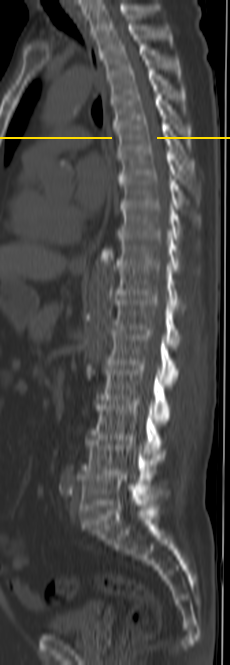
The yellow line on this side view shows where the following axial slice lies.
The slice is at T6.
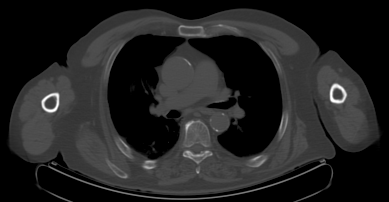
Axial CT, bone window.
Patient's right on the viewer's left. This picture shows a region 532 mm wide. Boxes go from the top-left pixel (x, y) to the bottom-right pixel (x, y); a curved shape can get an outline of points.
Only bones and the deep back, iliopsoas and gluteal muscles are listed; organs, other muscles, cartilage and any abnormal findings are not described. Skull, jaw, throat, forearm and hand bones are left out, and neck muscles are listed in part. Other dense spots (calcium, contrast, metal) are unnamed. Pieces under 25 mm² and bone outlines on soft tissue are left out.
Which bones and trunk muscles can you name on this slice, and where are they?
Structures:
- Part of T5: (196, 167) to (199, 172)
- T6 vertebra: (184, 120) to (209, 146) and (183, 151) to (212, 163)
- Left 4th rib: (262, 46) to (280, 73)
- Left 5th rib: (279, 113) to (287, 139)
- Left 6th rib: (246, 155) to (266, 166)
- Right 4th rib: outline (120, 45) (121, 47) (116, 54) (105, 79) (105, 70) (108, 60) (113, 51)
- Right 5th rib: (115, 138) to (132, 158)
- Right 6th rib: (143, 160) to (156, 168)
- Sternum: (178, 25) to (203, 36)
- Left humerus: (329, 83) to (346, 103)
- Right humerus: (41, 92) to (59, 112)
- Right scapula: (107, 160) to (127, 177)
- Left deep back muscles: (202, 159) to (231, 176)
- Right deep back muscles: (160, 160) to (193, 176)